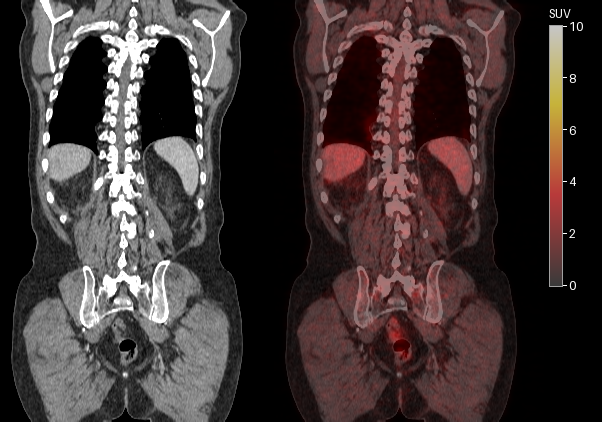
18F-FDG PET/CT, coronal slice; CT on the left, PET fused with CT on the right.
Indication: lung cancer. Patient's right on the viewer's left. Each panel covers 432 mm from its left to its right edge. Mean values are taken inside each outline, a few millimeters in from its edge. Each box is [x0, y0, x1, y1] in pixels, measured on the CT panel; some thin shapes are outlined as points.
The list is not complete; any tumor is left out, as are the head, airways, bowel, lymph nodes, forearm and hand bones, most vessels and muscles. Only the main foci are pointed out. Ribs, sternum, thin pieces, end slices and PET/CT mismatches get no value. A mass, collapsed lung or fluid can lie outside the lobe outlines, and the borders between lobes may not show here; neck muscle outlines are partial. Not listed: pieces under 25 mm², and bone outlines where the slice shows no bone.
The plane lies in the back part of the trunk.
Structures:
- Liver: [48, 144, 90, 181]; SUVmean 2.5
- Left lower lobe: [140, 49, 195, 147]; SUVmean 0.6
- Right lower lobe: [49, 64, 106, 153]; SUVmean 0.7
- Left upper lobe: [157, 39, 181, 52]
- Right upper lobe: [66, 38, 105, 70]; SUVmean 0.8
- Spleen: [154, 137, 198, 196]; SUVmean 2.2
- Left deep back muscles: [127, 214, 158, 265] and [137, 0, 156, 33] and [141, 208, 144, 211]; SUVmean 1.0
- Right deep back muscles: [76, 199, 117, 277] and [110, 0, 128, 35]; SUVmean 1.0
- Left gluteus maximus: [143, 300, 226, 421]; SUVmean 0.8
- Right gluteus maximus: [26, 296, 107, 421]; SUVmean 0.8
- Left gluteus medius: [165, 264, 198, 312]; SUVmean 0.9
- Right gluteus medius: [60, 268, 83, 308]; SUVmean 1.0
- Left ilium: [152, 261, 168, 322]; SUVmean 1.3
- Right ilium: [80, 266, 95, 327]; SUVmean 1.3
- Sacrum: [94, 285, 132, 320] and [129, 283, 152, 318]; SUVmean 1.3
- Left scapula: outline 227,9 228,16 225,22 212,38 214,59 209,76 203,85 202,81 211,67 213,49 209,34 198,25 195,25 194,21 202,24 207,30 215,30
- Right scapula: outline 40,0 48,0 53,17 61,17 63,13 72,9 70,16 65,16 53,24 50,43 53,70 51,70 48,55 52,26; SUVmean 1.0
- Vertebrae (parts of 18 levels): [132, 0, 137, 1] and [129, 8, 136, 16] and [129, 19, 136, 29] and [110, 21, 117, 31] and [144, 24, 153, 35] and [126, 32, 137, 42] and [112, 36, 147, 55] and [113, 53, 126, 65] and [129, 53, 140, 65] and [115, 64, 121, 76] and [130, 66, 135, 78] and [112, 83, 117, 97] and [127, 84, 132, 98] and [110, 101, 117, 112] and [124, 101, 130, 113] and [110, 116, 115, 127] and [124, 118, 130, 128] and [108, 131, 114, 143] and [124, 131, 130, 143] and [106, 146, 117, 170] and [124, 148, 131, 160] and [105, 165, 134, 194] and [108, 186, 114, 196] and [127, 186, 140, 198] and [113, 195, 130, 213] and [112, 204, 116, 215] and [130, 204, 135, 215] and [120, 216, 132, 237] and [132, 225, 135, 235] and [149, 231, 153, 235] and [120, 234, 126, 248] and [118, 251, 125, 267] and [106, 270, 135, 284]; SUVmean 1.3
- Right ribs: [73, 23, 108, 37] and [101, 34, 111, 42] and [65, 41, 76, 52] and [108, 49, 114, 57] and [59, 56, 68, 67] and [108, 62, 114, 72] and [54, 73, 62, 83] and [107, 79, 113, 89] and [49, 90, 57, 100] and [105, 96, 111, 106] and [46, 109, 51, 121] and [103, 113, 109, 121] and [99, 131, 107, 140] and [43, 133, 48, 145] and [99, 152, 105, 158] and [42, 159, 47, 172] and [94, 178, 101, 188] and [47, 193, 52, 202] and [60, 216, 64, 220]
- Left ribs: [154, 24, 168, 33] and [176, 36, 190, 50] and [148, 38, 156, 46] and [141, 53, 148, 63] and [190, 56, 196, 68] and [136, 68, 142, 76] and [192, 73, 198, 85] and [133, 81, 138, 93] and [194, 90, 201, 100] and [131, 98, 136, 108] and [195, 105, 201, 117] and [130, 111, 136, 123] and [196, 124, 201, 138] and [132, 131, 136, 140] and [196, 144, 201, 158] and [133, 152, 139, 158] and [201, 173, 204, 183] and [137, 174, 142, 183] and [198, 199, 201, 207]